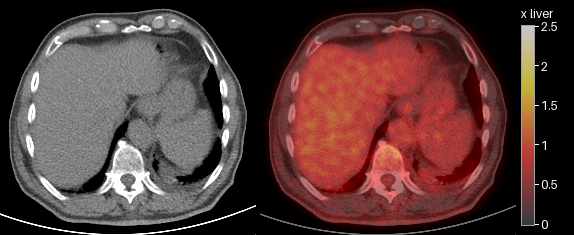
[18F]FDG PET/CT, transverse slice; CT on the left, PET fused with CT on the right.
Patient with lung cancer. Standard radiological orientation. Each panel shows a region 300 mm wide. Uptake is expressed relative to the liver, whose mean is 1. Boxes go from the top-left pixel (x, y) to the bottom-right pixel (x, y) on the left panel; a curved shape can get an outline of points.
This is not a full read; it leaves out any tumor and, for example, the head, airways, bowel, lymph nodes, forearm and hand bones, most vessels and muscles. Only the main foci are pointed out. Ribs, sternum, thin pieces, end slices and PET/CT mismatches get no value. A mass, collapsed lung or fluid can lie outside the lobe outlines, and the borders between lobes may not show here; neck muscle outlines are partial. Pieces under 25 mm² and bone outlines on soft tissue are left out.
Lower chest and upper abdomen.
The liver is at (35, 40) to (162, 185), here 1.0 times the whole liver's mean. Left lower lobe: outline (217, 141) (220, 141) (220, 158) (216, 166) (193, 184) (175, 184) (178, 176) (190, 175) (204, 164) and (210, 93) to (222, 126) and (209, 67) to (214, 74) and (154, 161) to (157, 169). The right lower lobe is at outline (122, 125) (125, 125) (125, 128) (113, 144) (101, 181) (94, 189) (81, 192) (78, 190) (103, 169) (114, 136). Left upper lobe at (205, 74) to (218, 98). Spleen (159, 117) to (211, 165): mean uptake 0.8 times the liver's. Stomach at (153, 79) to (194, 125) and (155, 48) to (159, 59). The aorta is at (127, 120) to (152, 147), mean uptake 0.9 times the liver's. Inferior vena cava: (109, 103) to (125, 119). Left deep back muscles, (135, 195) to (182, 212), mean uptake 0.4 times the liver's. Right deep back muscles, (76, 195) to (125, 211), mean uptake 0.4 times the liver's. The sternum is at (127, 25) to (149, 30). Vertebrae (parts of two levels), (111, 143) to (143, 188) and (116, 190) to (141, 201), mean uptake 1.0 times the liver's. Right ribs: (46, 37) to (60, 55) and (31, 72) to (38, 91) and (29, 105) to (34, 122) and (27, 136) to (33, 155) and (98, 173) to (111, 192) and (40, 177) to (66, 199). The left ribs are at (203, 43) to (216, 64) and (220, 80) to (226, 96) and (223, 106) to (228, 121) and (222, 130) to (228, 145) and (204, 165) to (221, 188) and (143, 173) to (164, 193).